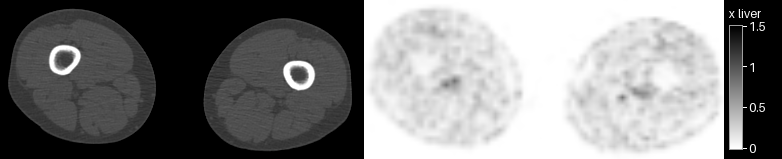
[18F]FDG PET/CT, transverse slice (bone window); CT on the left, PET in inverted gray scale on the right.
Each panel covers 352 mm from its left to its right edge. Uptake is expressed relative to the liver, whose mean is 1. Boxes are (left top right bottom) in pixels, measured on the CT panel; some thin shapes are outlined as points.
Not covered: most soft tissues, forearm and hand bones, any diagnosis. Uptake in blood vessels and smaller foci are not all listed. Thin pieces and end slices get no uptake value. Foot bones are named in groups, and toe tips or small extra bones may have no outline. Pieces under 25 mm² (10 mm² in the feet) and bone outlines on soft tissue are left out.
Thighs.
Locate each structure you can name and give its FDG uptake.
On this slice:
Left femur: (282 60 315 90); mean uptake 0.1 times the liver's
Right femur: (48 44 81 75); mean uptake 0.1 times the liver's